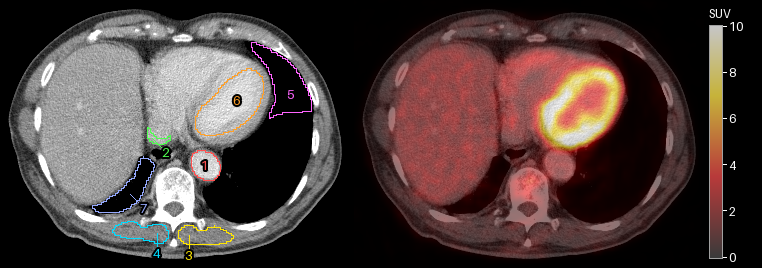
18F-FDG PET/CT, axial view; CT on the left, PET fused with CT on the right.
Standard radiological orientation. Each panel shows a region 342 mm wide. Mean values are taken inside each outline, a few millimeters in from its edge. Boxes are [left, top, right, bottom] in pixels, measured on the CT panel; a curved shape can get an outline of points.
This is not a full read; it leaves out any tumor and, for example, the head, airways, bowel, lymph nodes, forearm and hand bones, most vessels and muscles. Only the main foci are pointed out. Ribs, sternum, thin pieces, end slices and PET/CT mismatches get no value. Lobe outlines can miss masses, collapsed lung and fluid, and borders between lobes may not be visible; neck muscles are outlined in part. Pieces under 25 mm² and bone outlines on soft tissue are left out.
Level of the lung bases and upper abdomen.
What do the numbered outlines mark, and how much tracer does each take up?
1: aorta, SUVmean 2.0
2: inferior vena cava
3: left deep back muscles, SUVmean 0.9
4: right deep back muscles, SUVmean 0.9
5: left upper lobe, SUVmean 0.4
6: left ventricle, SUVmean 5.3
7: right lower lobe
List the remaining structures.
Liver: [41, 44, 142, 201]; SUVmean 2.1
Left lower lobe: [203, 112, 311, 221]; SUVmean 0.5
Myocardium: outline 243,61 257,62 270,75 271,98 267,112 254,131 240,140 225,144 204,140 187,123 184,108 207,79; SUVmean 7.6
Right atrium: [144, 87, 182, 137]; SUVmean 2.1
Right ventricle: [146, 47, 246, 111]; SUVmean 2.4
Sternum: [174, 34, 189, 40]
Vertebrae (parts of two levels): [141, 168, 205, 229] and [171, 239, 176, 246]; SUVmean 2.6
Right ribs: [41, 64, 53, 86] and [35, 108, 40, 131] and [40, 155, 53, 184] and [77, 210, 105, 221]
Left ribs: [275, 45, 290, 58] and [308, 82, 317, 104] and [312, 130, 317, 154] and [288, 176, 305, 204] and [234, 221, 263, 229]